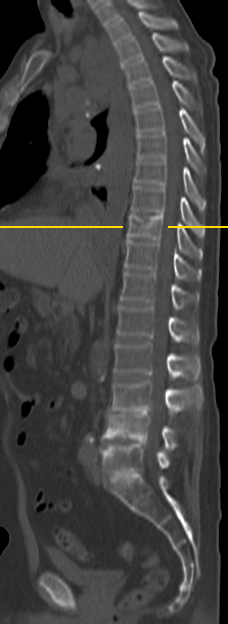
Sagittal CT along the spine; the yellow line, broken over the vertebra, marks the level of the next picture.
The line runs through the body of T10.
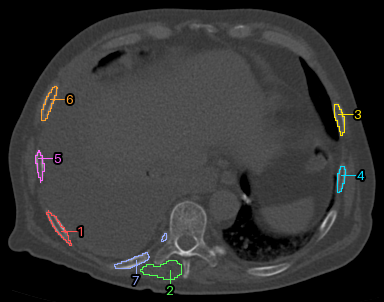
Axial CT, bone window.
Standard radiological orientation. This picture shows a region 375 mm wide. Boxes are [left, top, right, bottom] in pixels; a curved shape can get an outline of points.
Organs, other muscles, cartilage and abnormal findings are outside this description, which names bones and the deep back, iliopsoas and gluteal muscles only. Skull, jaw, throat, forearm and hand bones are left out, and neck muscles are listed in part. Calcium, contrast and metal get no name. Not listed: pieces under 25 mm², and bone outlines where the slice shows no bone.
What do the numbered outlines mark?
1: right rib 9
2: right paraspinal muscles
3: left rib 7
4: left rib 8
5: right rib 8
6: right rib 7
7: right rib 10
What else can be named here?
Part of T9: [183, 260, 188, 277]
T10: [153, 201, 217, 266]
Left rib 9: [317, 212, 334, 240]
Left rib 10: [246, 264, 288, 275] and [213, 247, 223, 254]
Left paraspinal muscles: [191, 260, 236, 282]